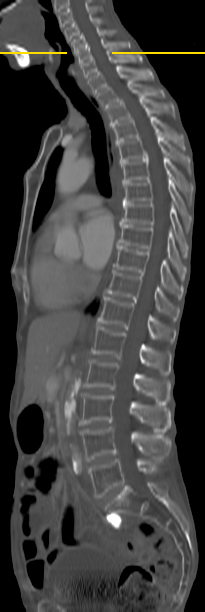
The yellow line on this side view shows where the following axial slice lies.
The line runs through the body of C6.
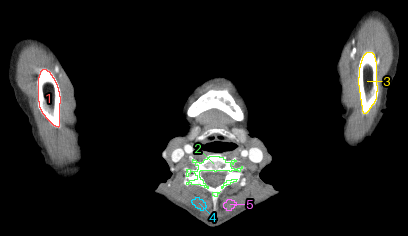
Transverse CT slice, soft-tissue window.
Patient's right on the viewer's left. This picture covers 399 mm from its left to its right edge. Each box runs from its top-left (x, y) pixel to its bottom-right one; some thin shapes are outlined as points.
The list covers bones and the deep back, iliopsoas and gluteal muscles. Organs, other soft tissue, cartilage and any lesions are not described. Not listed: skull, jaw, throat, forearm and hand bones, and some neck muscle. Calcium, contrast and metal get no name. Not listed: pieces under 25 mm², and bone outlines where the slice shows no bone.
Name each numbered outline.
1: right humerus
2: C6 vertebra
3: left humerus
4: right deep back muscles (part)
5: left deep back muscles (part)
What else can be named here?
Part of C7: (226, 172) to (239, 179) and (209, 186) to (220, 191) and (186, 176) to (196, 179)